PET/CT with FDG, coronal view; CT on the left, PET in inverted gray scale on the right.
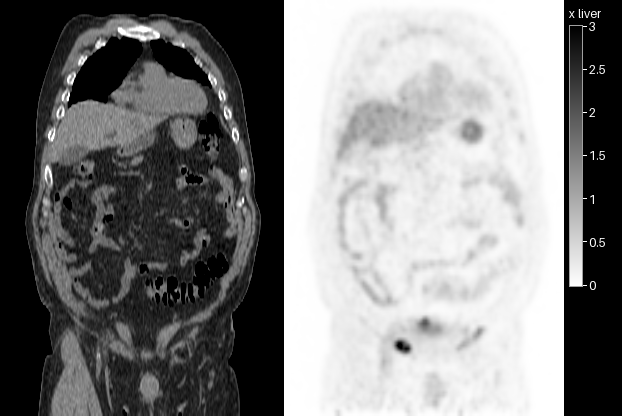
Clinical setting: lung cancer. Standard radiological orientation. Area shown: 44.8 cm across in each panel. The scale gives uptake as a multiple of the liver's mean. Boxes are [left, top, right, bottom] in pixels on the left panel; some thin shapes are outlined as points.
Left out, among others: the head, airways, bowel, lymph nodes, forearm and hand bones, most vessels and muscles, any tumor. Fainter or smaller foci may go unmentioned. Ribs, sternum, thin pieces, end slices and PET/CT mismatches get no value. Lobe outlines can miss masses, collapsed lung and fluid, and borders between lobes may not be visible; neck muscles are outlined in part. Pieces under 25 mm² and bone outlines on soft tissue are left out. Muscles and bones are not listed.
The plane lies in the front part of the trunk.
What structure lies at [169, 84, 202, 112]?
Left ventricle, mean uptake 0.6 times the liver's.
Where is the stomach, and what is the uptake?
At [170, 119, 196, 149] and [117, 131, 154, 155]; mean uptake 0.9 times the liver's.
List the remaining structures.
Right ventricle: [131, 66, 169, 115]; mean uptake 0.7 times the liver's
Right middle lobe: [68, 78, 121, 105]; mean uptake 0.3 times the liver's
Myocardium: [159, 78, 206, 115]; mean uptake 0.5 times the liver's
Left upper lobe: [150, 41, 209, 83]; mean uptake 0.2 times the liver's
Right upper lobe: [75, 38, 140, 80]; mean uptake 0.2 times the liver's
Liver: [51, 100, 162, 162]; mean uptake on this slice 0.9 times the whole liver's mean
Right atrium: [112, 78, 132, 102]; mean uptake 0.7 times the liver's
Gallbladder: [59, 147, 88, 165]; mean uptake 0.5 times the liver's
Portal and splenic vein: [110, 131, 113, 133]
Right femoral artery: [97, 353, 99, 362]
Pancreas: [130, 156, 142, 165]
Further areas of uptake in the abdomen or pelvis: [112, 341, 125, 349]; peak above 3 times the liver's mean, the top of the scale.